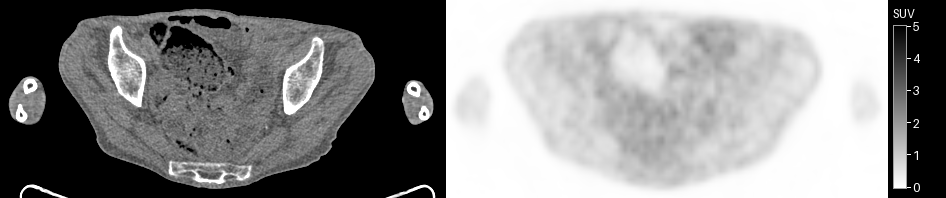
18F-FDG PET/CT, axial slice; left: CT; right: PET, darker meaning more uptake.
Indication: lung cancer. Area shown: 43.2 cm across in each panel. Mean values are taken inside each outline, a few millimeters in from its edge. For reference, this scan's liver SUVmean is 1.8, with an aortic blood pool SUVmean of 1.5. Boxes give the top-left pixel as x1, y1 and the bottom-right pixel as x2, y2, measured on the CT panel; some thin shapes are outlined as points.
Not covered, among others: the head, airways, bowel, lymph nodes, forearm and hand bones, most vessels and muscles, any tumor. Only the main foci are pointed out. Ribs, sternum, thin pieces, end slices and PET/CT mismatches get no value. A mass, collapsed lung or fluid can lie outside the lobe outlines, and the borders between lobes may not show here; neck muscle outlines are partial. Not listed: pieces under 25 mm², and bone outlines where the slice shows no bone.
Pelvic level.
[{"structure": "left external iliac artery", "location": "x1=277 y1=47 x2=287 y2=58"}, {"structure": "right external iliac or femoral artery", "location": "x1=142 y1=36 x2=152 y2=46"}, {"structure": "right external iliac vein", "location": "x1=150 y1=47 x2=158 y2=64"}, {"structure": "left gluteus maximus", "location": "outline 333,117 335,123 312,149 292,160 264,167 265,159 297,134 306,133", "uptake": "SUVmean 0.8"}, {"structure": "right gluteus maximus", "location": "outline 90,107 99,108 119,127 158,151 166,161 166,167 157,169 143,156 111,143 91,115", "uptake": "SUVmean 0.7"}, {"structure": "left gluteus medius", "location": "outline 353,51 360,51 366,59 367,76 363,86 337,115 297,129 299,120 311,108 344,83 350,66 348,59", "uptake": "SUVmean 0.6"}, {"structure": "right gluteus medius", "location": "x1=64 y1=37 x2=107 y2=107 and x1=110 y1=108 x2=129 y2=126", "uptake": "SUVmean 0.6"}, {"structure": "left gluteus minimus", "location": "outline 333,45 346,50 343,72 326,95 307,109 305,107 325,78", "uptake": "SUVmean 0.8"}, {"structure": "right gluteus minimus", "location": "outline 91,34 95,34 98,40 99,59 112,80 116,96 100,86 88,69 85,44", "uptake": "SUVmean 0.8"}, {"structure": "left iliopsoas", "location": "outline 322,30 332,30 335,36 329,41 321,36 314,36 309,49 301,58 287,66 282,64 282,57 290,48", "uptake": "SUVmean 0.9"}, {"structure": "right iliopsoas", "location": "x1=122 y1=31 x2=149 y2=58", "uptake": "SUVmean 1.2"}, {"structure": "left ilium", "location": "x1=282 y1=37 x2=323 y2=113", "uptake": "SUVmean 1.1"}, {"structure": "right ilium", "location": "x1=108 y1=27 x2=146 y2=106", "uptake": "SUVmean 1.1"}, {"structure": "sacrum", "location": "x1=170 y1=162 x2=250 y2=183", "uptake": "SUVmean 1.1"}]